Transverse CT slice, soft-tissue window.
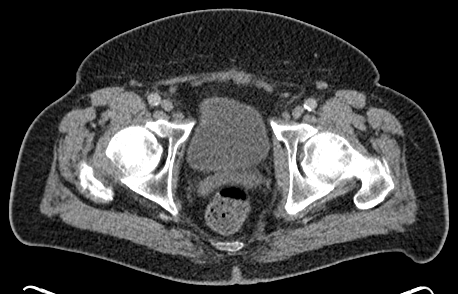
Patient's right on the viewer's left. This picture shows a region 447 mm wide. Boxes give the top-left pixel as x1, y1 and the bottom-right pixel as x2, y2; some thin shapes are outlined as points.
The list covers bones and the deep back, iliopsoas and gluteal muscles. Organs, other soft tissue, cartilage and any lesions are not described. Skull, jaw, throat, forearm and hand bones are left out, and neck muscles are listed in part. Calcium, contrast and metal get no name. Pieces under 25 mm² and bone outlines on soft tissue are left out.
Pelvis.
Anatomy:
- Left acetabulum, superior pubic ramus and ischium: outline 271,121 278,125 307,124 316,130 310,141 297,144 294,161 302,175 305,172 333,187 294,214 289,214 285,207 289,192 288,153 274,134
- Right pelvic bone around the acetabulum: outline 158,119 171,124 193,122 185,140 177,145 171,165 170,191 176,207 174,214 125,183 126,176 145,172 157,158 157,144 162,147 162,139 155,134 155,141 145,127 148,122
- Coccyx or lowest sacrum: x1=217 y1=242 x2=242 y2=251
- Left femur: x1=301 y1=132 x2=393 y2=208
- Right femur: x1=105 y1=125 x2=161 y2=177 and x1=79 y1=164 x2=111 y2=199
- Left gluteus maximus: outline 402,199 410,205 411,215 398,228 332,241 274,260 258,255 260,247 271,236 288,227 332,216 373,212
- Right gluteus maximus: outline 55,193 71,196 103,212 140,216 168,225 201,245 204,257 199,261 189,260 131,238 71,223 52,212 51,199
- Right gluteus medius: x1=57 y1=145 x2=84 y2=189
- Left iliopsoas muscle: x1=315 y1=99 x2=351 y2=127
- Right iliopsoas muscle: x1=108 y1=92 x2=148 y2=118